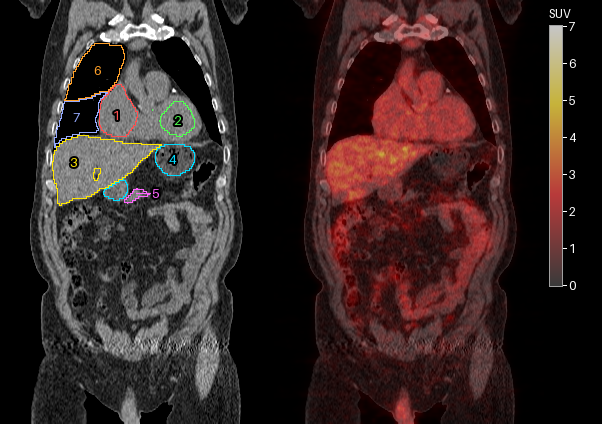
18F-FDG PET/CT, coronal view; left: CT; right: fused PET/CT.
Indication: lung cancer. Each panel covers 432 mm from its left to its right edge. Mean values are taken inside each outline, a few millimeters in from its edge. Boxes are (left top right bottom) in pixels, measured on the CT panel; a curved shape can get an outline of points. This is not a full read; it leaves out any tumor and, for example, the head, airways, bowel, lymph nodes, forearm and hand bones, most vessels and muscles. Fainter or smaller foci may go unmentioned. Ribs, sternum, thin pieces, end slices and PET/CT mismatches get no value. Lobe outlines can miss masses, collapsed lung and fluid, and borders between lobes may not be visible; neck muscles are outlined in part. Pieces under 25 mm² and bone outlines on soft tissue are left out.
The plane lies in the front part of the trunk.
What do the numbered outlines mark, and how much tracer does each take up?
1: right atrium, SUVmean about 2.2
2: left ventricle, SUVmean about 2.1
3: liver, SUVmean about 2.6
4: stomach, SUVmean about 0.8
5: pancreas
6: right upper lobe, SUVmean about 0.5
7: right middle lobe, SUVmean about 0.5
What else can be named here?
Left upper lobe: outline 167,39 180,39 183,41 201,69 203,80 209,92 210,104 215,116 220,142 215,138 211,138 194,101 184,93 173,77 161,67 155,51 152,50 152,43 155,41 160,43; SUVmean about 0.5
Myocardium: (148 94 201 142); SUVmean about 1.8
Right ventricle: (127 113 152 140); SUVmean about 2.4
Aorta: (124 60 149 108); SUVmean about 2.1
Portal and splenic vein: (95 169 99 170)
Main pulmonary artery: (146 71 168 100); SUVmean about 2.1
Left clavicle: (151 15 162 23)
Right clavicle: (110 15 122 25)
Sternum: (120 23 155 38)
Right ribs: (86 39 92 48) and (73 58 78 68) and (63 79 69 89) and (57 101 61 112) and (52 122 56 132) and (46 150 51 164)
Left ribs: (181 38 188 46) and (195 54 201 65) and (204 75 210 85) and (211 99 216 110) and (218 120 224 130) and (224 146 229 160) and (224 174 225 183)